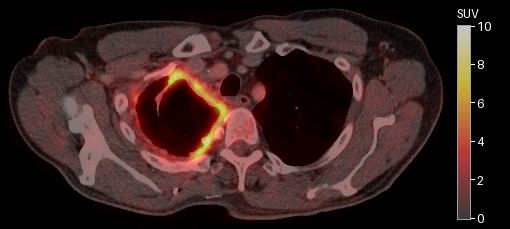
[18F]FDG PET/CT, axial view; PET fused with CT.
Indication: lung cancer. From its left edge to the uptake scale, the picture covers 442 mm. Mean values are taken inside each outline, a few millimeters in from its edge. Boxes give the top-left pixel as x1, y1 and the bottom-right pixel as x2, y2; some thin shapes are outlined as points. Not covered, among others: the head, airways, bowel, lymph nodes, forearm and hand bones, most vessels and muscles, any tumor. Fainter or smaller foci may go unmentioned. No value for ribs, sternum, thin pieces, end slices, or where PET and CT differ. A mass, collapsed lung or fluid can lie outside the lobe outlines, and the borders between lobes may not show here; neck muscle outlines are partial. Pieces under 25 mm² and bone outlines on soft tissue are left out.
Thoracic level.
On this slice:
Left lower lobe: x1=290 y1=159 x2=312 y2=164
Left upper lobe: x1=253 y1=50 x2=350 y2=163; SUVmean 0.4
Right upper lobe: outline 162,79 162,89 156,98 159,113 174,121 174,128 180,135 198,140 186,155 165,151 145,134 140,124 136,107 140,96; SUVmean 1.0
Left deep back muscles: x1=247 y1=164 x2=273 y2=188; SUVmean 0.9
Right deep back muscles: x1=205 y1=164 x2=236 y2=188; SUVmean 0.8
Left clavicle: x1=246 y1=32 x2=269 y2=51; SUVmean 0.8
Right clavicle: x1=173 y1=36 x2=209 y2=57; SUVmean 0.9
Right humerus: x1=61 y1=95 x2=81 y2=119
Left scapula: outline 388,115 393,116 393,122 378,130 374,149 351,179 355,191 345,195 336,189 308,196 309,189 317,184 338,183 354,169 372,145 375,118; SUVmean 1.2
Right scapula: outline 82,104 91,108 110,151 152,183 155,189 108,158 98,162 92,184 81,182 79,153 85,140 80,133 70,129 69,120; SUVmean 1.0
Vertebrae (parts of three levels): x1=228 y1=108 x2=246 y2=117 and x1=225 y1=112 x2=258 y2=146 and outline 222,150 229,150 239,158 261,153 260,157 248,164 244,170 243,189 239,189 239,172 236,165 221,155 and x1=211 y1=162 x2=221 y2=171 and x1=264 y1=162 x2=275 y2=174; SUVmean 2.5
Right ribs: x1=145 y1=64 x2=173 y2=78 and x1=116 y1=95 x2=126 y2=112 and x1=120 y1=122 x2=133 y2=143 and x1=215 y1=132 x2=219 y2=138 and x1=142 y1=152 x2=210 y2=172
Left ribs: x1=276 y1=42 x2=307 y2=55 and x1=334 y1=59 x2=349 y2=69 and x1=353 y1=76 x2=361 y2=100 and outline 348,125 350,125 350,134 340,152 326,163 318,166 325,160 324,158 330,148 and x1=267 y1=152 x2=298 y2=172
Increased uptake in the chest, right of the midline, next to the right upper lobe and a right rib covers x1=164 y1=65 x2=232 y2=162 (peak SUV 9.2 in this picture). Focal uptake in the chest, right of the midline, next to the right upper lobe, at x1=131 y1=89 x2=139 y2=107: peak SUV 4.0 in this picture. There is a focus of increased uptake in the chest, right of the midline, next to the right upper lobe (peak SUV 3.8 in this picture), at x1=135 y1=117 x2=139 y2=124. There is a focus of increased uptake in the chest, right of the midline, next to a right rib and the right upper lobe (peak SUV 3.3 in this picture), at x1=162 y1=155 x2=177 y2=161.